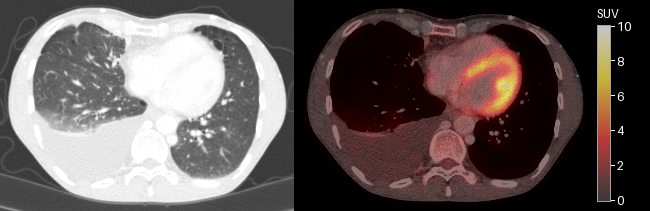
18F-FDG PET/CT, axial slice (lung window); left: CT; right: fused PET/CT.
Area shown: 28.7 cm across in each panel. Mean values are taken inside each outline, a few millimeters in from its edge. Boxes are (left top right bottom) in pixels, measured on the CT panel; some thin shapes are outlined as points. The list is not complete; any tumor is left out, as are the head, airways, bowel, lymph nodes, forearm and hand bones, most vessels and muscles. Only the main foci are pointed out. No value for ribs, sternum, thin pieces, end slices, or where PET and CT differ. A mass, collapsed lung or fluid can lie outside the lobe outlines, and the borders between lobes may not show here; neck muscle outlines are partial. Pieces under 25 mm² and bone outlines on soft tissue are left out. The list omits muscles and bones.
Chest.
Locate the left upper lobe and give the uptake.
At (194 25 258 129); SUVmean 0.3.
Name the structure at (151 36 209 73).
Right ventricle, SUVmean 1.4.
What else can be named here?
Right atrium: (128 51 167 95); SUVmean 1.4
Inferior vena cava: (130 79 142 95)
Right middle lobe: (40 22 124 83) and (46 122 133 178); SUVmean 0.6
Left ventricle: (171 59 216 106); SUVmean 3.7
Aorta: (156 114 176 133); SUVmean 1.4
Left atrium: (154 85 187 109); SUVmean 1.6
Left lower lobe: (171 107 255 178); SUVmean 0.5
Right lower lobe: (33 54 146 139); SUVmean 0.7
Myocardium: outline 207,50 221,57 224,81 215,101 206,109 193,112 188,107 206,99 216,86 216,62 212,58 202,59 186,72 174,76 170,83 168,74 183,59; SUVmean 6.0